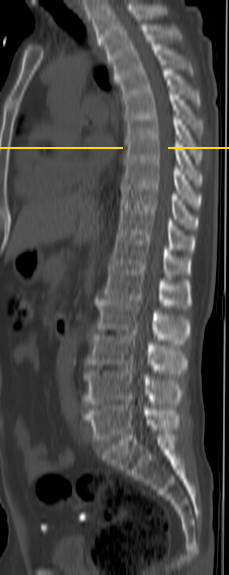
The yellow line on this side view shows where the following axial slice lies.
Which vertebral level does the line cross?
The slice is at T8.
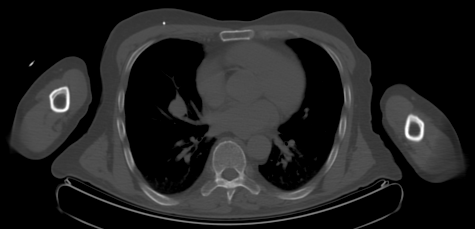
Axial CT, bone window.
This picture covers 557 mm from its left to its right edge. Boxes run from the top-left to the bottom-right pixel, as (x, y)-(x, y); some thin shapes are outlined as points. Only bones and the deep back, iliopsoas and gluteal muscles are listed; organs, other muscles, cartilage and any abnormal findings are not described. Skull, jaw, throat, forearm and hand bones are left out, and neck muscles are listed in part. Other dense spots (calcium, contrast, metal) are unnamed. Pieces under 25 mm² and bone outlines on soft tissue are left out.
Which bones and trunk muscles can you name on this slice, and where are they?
Part of T7: (227, 188)-(234, 200). The T8 vertebra is at (201, 141)-(259, 195). The left 4th rib is at (324, 46)-(342, 71). Left 5th rib: (344, 87)-(350, 107). Left 6th rib at (339, 118)-(345, 138). Left 7th rib: (326, 147)-(337, 172). Left 8th rib at (274, 187)-(311, 199). Right 4th rib at (126, 42)-(151, 71). The right 5th rib is at (118, 91)-(123, 110). Right 6th rib: (117, 120)-(124, 140). Right 7th rib: (124, 149)-(134, 172). The right 8th rib is at outline (144, 186) (178, 203) (172, 205) (160, 204) (145, 193) (143, 190). Sternum: (219, 29)-(252, 40). The left humerus is at (404, 113)-(424, 142). The right humerus is at (49, 86)-(69, 113). Left deep back muscles at (235, 189)-(270, 205). Right deep back muscles: (193, 189)-(226, 208).